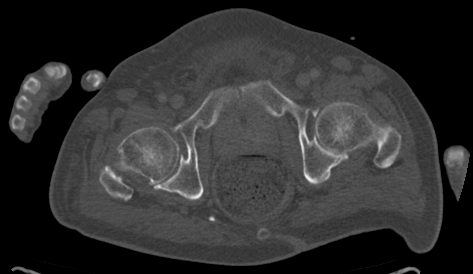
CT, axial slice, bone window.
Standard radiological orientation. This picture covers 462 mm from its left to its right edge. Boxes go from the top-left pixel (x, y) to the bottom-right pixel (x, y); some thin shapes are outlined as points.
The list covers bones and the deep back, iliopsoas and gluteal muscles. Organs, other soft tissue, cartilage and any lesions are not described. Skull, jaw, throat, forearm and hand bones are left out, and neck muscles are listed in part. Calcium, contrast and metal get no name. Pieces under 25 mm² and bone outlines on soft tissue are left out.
The slice passes through the pelvis.
[{"structure": "left acetabulum, ischium and pubic bone", "location": "outline (258, 80) (269, 80) (284, 96) (302, 108) (309, 108) (305, 130) (310, 137) (317, 136) (326, 145) (345, 151) (348, 156) (332, 168) (325, 181) (312, 184) (304, 176) (295, 117) (289, 112) (273, 116) (245, 101) (241, 86)"}, {"structure": "right acetabulum, ischium and pubic bone", "location": "outline (224, 86) (235, 88) (237, 96) (224, 106) (215, 124) (202, 129) (195, 137) (198, 175) (203, 186) (200, 198) (187, 199) (178, 193) (155, 189) (150, 184) (152, 180) (171, 173) (178, 167) (181, 156) (187, 155) (184, 137) (173, 132) (172, 128) (188, 119) (210, 91)"}, {"structure": "coccyx or lowest sacrum", "location": "(258, 228) to (266, 238)"}, {"structure": "left femur", "location": "(314, 101) to (401, 167)"}, {"structure": "right femur", "location": "(99, 126) to (179, 199)"}, {"structure": "left gluteus maximus", "location": "(292, 160) to (418, 226)"}, {"structure": "right gluteus maximus", "location": "(81, 196) to (240, 244)"}, {"structure": "left iliopsoas", "location": "(318, 74) to (352, 101)"}, {"structure": "right iliopsoas", "location": "(127, 102) to (158, 119)"}]